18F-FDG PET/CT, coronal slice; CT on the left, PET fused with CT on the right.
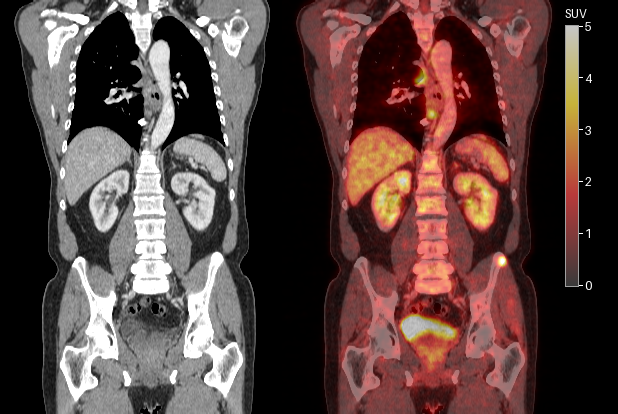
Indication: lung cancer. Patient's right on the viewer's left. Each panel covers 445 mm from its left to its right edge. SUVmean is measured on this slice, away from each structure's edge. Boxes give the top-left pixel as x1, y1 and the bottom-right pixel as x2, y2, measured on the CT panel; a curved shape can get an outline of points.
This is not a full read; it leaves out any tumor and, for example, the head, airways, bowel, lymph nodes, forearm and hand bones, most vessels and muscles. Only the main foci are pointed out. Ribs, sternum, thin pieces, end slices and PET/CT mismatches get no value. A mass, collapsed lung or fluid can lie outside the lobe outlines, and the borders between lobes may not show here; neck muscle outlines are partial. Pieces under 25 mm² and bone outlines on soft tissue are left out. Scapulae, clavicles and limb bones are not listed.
The plane lies in the back part of the trunk.
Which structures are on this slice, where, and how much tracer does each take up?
Anatomy and uptake:
Left adrenal gland: x1=171 y1=163 x2=175 y2=168
Right adrenal gland: x1=126 y1=155 x2=131 y2=166
Left kidney: x1=171 y1=172 x2=215 y2=229; SUVmean about 2.9
Right kidney: x1=89 y1=170 x2=128 y2=231; SUVmean about 3.0
Liver: x1=64 y1=127 x2=130 y2=205; SUVmean about 2.6
Left lower lobe: x1=163 y1=73 x2=223 y2=147 and x1=170 y1=69 x2=176 y2=74; SUVmean about 0.6
Right lower lobe: x1=68 y1=67 x2=142 y2=151; SUVmean about 0.6
Left upper lobe: x1=152 y1=17 x2=210 y2=76; SUVmean about 0.5
Right upper lobe: x1=75 y1=13 x2=137 y2=87; SUVmean about 0.5
Spleen: x1=173 y1=137 x2=226 y2=181; SUVmean about 2.2
Aorta: x1=148 y1=41 x2=173 y2=151; SUVmean about 1.8
Portal and splenic vein: x1=191 y1=163 x2=195 y2=168
Pulmonary artery: x1=180 y1=81 x2=182 y2=85
Left gluteus medius: x1=214 y1=264 x2=239 y2=338; SUVmean about 1.2
Right gluteus medius: x1=56 y1=270 x2=78 y2=347; SUVmean about 0.7
Left gluteus minimus: x1=208 y1=292 x2=224 y2=338; SUVmean about 1.1
Right gluteus minimus: outline 80,290 84,292 88,302 88,321 83,334 70,346 68,343 77,331 80,316; SUVmean about 0.9
Left iliopsoas: outline 166,195 168,195 179,215 188,238 188,261 185,271 189,272 196,264 202,264 205,268 205,276 201,286 194,293 189,291 185,275 178,273 169,252 169,242 167,241 169,234 166,231 167,212 164,207 164,197; SUVmean about 0.8
Right iliopsoas: x1=87 y1=202 x2=133 y2=295; SUVmean about 0.9
Left hip bone: outline 216,251 220,253 223,261 213,279 207,303 212,334 200,334 194,339 194,346 200,352 198,357 185,357 183,355 183,347 185,346 185,333 190,317 188,300 190,296 198,294 205,286 211,257 and x1=169 y1=369 x2=176 y2=383; SUVmean about 1.1 away from the focus
Right hip bone: outline 77,257 81,257 84,260 86,280 91,289 101,298 109,298 111,294 110,319 114,336 116,337 116,359 103,355 110,347 103,336 87,332 90,317 89,298 75,268 71,267 73,260 and x1=123 y1=371 x2=130 y2=385; SUVmean about 1.0
Sacrum: x1=134 y1=279 x2=168 y2=293; SUVmean about 2.2
Vertebrae (parts of 13 levels): x1=148 y1=0 x2=158 y2=1 and x1=119 y1=0 x2=135 y2=8 and x1=148 y1=0 x2=166 y2=10 and x1=136 y1=11 x2=138 y2=14 and x1=132 y1=13 x2=151 y2=29 and x1=134 y1=30 x2=149 y2=42 and x1=138 y1=43 x2=147 y2=50 and x1=139 y1=120 x2=143 y2=125 and x1=143 y1=152 x2=147 y2=153 and x1=138 y1=155 x2=158 y2=171 and x1=134 y1=174 x2=162 y2=192 and x1=133 y1=195 x2=165 y2=214 and x1=134 y1=219 x2=165 y2=237 and x1=136 y1=240 x2=165 y2=258 and x1=131 y1=260 x2=169 y2=278; SUVmean about 2.2
Right ribs: x1=108 y1=2 x2=116 y2=12 and x1=124 y1=13 x2=130 y2=20 and x1=85 y1=28 x2=92 y2=35 and x1=75 y1=47 x2=79 y2=53 and x1=70 y1=62 x2=74 y2=68 and x1=69 y1=75 x2=74 y2=81 and x1=70 y1=88 x2=74 y2=95 and x1=68 y1=103 x2=74 y2=111 and x1=65 y1=120 x2=69 y2=130 and x1=62 y1=140 x2=66 y2=153 and x1=60 y1=169 x2=63 y2=177 and x1=60 y1=200 x2=64 y2=209
Left ribs: x1=152 y1=11 x2=162 y2=18 and x1=190 y1=30 x2=199 y2=38 and x1=204 y1=49 x2=209 y2=55 and x1=210 y1=62 x2=215 y2=68 and x1=211 y1=73 x2=217 y2=81 and x1=213 y1=86 x2=219 y2=95 and x1=216 y1=101 x2=221 y2=110 and x1=220 y1=116 x2=224 y2=125 and x1=224 y1=135 x2=227 y2=145 and x1=229 y1=161 x2=231 y2=169 and x1=230 y1=189 x2=233 y2=199
On PET there is increased uptake at x1=202 y1=189 x2=205 y2=194, in or next to the left kidney (peak SUV 4.4 in this picture). On PET there is increased uptake at x1=97 y1=191 x2=103 y2=205, x1=108 y1=215 x2=111 y2=218 and x1=116 y1=176 x2=124 y2=184, in or next to the right kidney (brightest of these: peak over SUV 5, where the scale ends).
There is a focus of increased uptake in the left hip bone (peak over SUV 5, where the scale ends), at x1=218 y1=257 x2=222 y2=263. Focal uptake in the chest, near the midline, at x1=134 y1=73 x2=142 y2=83: peak SUV 4.7 in this picture. Focal uptake in the lower chest or upper abdomen, near the midline, at x1=147 y1=111 x2=152 y2=115: peak SUV 4.2 in this picture.
There is also increased uptake at x1=119 y1=317 x2=170 y2=338 (peak over SUV 5, where the scale ends).